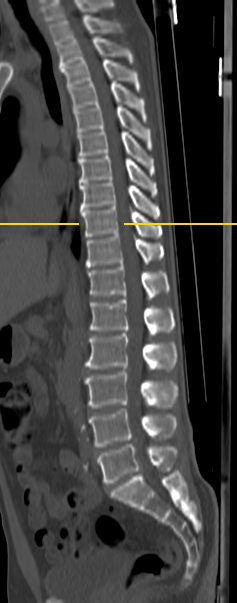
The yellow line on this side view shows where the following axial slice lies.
The line crosses the T10 vertebral body.
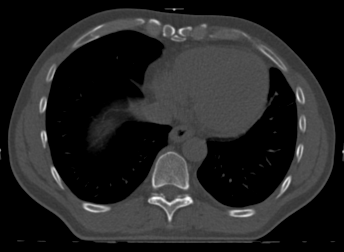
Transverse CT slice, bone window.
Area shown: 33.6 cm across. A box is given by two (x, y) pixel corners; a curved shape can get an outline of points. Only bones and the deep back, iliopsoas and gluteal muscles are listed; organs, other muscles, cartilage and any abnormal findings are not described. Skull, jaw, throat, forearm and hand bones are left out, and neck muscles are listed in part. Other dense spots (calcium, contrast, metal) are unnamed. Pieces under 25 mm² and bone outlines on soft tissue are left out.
| Structure | Location |
|---|---|
| T10 | (152, 151)-(188, 189) and (147, 196)-(192, 221) |
| left rib 5 | (259, 45)-(287, 70) |
| left rib 6 | (297, 88)-(304, 104) |
| left rib 7 | (299, 115)-(305, 131) |
| left rib 8 | (297, 145)-(302, 162) |
| left rib 9 | (276, 175)-(290, 198) |
| left rib 10 | (227, 209)-(253, 216) |
| right rib 5 | (72, 25)-(102, 47) |
| right rib 6 | (46, 65)-(54, 81) |
| right rib 7 | (40, 97)-(45, 113) |
| right rib 8 | (42, 131)-(47, 147) |
| right rib 9 | (51, 166)-(64, 188) |
| right rib 10 | (83, 203)-(110, 211) |
| sternum | (165, 27)-(185, 40) |
| left paraspinal muscles | (175, 209)-(230, 228) |
| right paraspinal muscles | (109, 205)-(164, 227) |